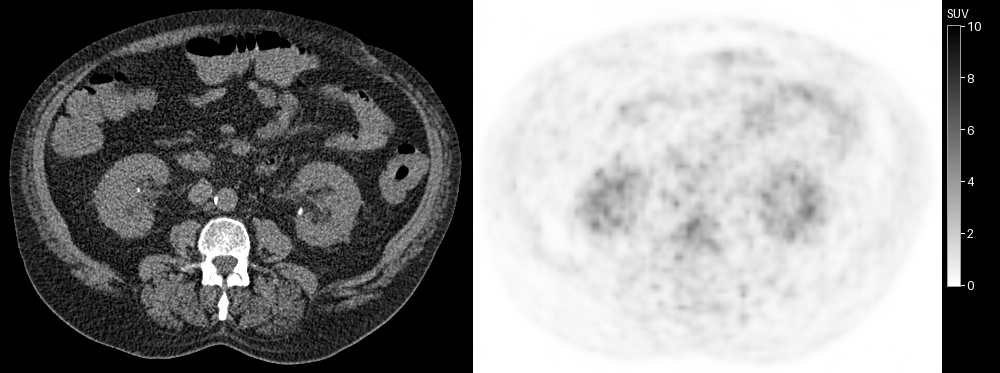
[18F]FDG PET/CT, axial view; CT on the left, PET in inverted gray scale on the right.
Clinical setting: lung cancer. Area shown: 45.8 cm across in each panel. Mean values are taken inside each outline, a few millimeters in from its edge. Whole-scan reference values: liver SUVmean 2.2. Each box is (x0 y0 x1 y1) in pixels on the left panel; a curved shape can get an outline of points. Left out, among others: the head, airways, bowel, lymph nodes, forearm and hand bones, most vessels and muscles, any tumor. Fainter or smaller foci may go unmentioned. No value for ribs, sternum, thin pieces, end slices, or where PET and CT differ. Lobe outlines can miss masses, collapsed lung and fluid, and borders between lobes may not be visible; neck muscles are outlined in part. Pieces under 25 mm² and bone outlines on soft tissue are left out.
Abdomen.
On this slice:
- Left kidney: (296 162 359 246); SUVmean about 2.7, above the liver
- Right kidney: (97 154 168 236); SUVmean about 2.5, similar to the liver
- Aorta: (214 188 238 210); SUVmean about 1.8, below the liver
- Inferior vena cava: (188 179 212 203); SUVmean about 1.7, below the liver
- Left deep back muscles: (233 276 301 329); SUVmean about 1.0
- Right deep back muscles: (145 276 215 324); SUVmean about 0.9
- Left psoas: (256 221 288 258); SUVmean about 1.1
- Right psoas: (171 221 198 256); SUVmean about 1.4
- Vertebrae (parts of two levels): (182 217 248 284) and (209 274 221 284) and (228 274 241 284) and (219 294 227 320); SUVmean about 2.9
On PET there is increased uptake at (327 203 341 218), in or next to the left kidney (peak SUV 5.3 in this picture). On PET there is increased uptake at (120 191 130 206), (130 206 134 215) and (142 181 150 191), in or next to the right kidney (highest among them: peak SUV 4.9 in this picture).